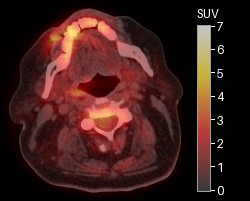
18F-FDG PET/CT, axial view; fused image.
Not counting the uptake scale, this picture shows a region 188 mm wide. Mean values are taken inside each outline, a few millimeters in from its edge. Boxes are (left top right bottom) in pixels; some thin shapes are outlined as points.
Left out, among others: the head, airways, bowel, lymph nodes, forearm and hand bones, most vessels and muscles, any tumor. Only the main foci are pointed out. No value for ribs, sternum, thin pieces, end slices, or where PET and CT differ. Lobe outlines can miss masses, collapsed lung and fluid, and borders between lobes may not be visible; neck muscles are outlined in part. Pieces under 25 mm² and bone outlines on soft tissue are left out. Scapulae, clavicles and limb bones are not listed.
Level of the upper cervical spine.
The cervical vertebrae (parts of two levels) are at (96 97 106 104) and outline 122,100 118,107 126,108 130,112 130,119 113,131 112,140 93,127 81,127 81,121 91,117 88,108 93,106 100,111 107,108 111,101 116,103.
A focus of increased uptake lies at the level of the upper neck, over 4 cm in front of the spine, right of the midline, at (66 26 78 57); SUV up to 4.9 here.